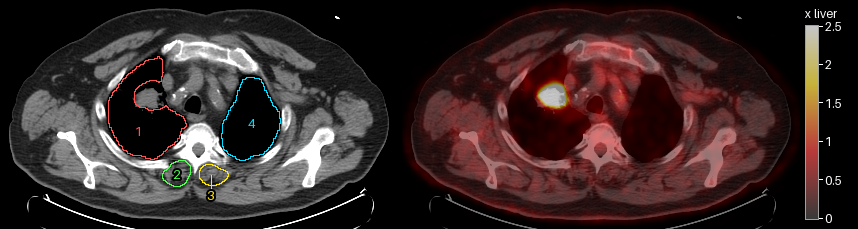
PET/CT with FDG, axial view; left: CT; right: fused PET/CT.
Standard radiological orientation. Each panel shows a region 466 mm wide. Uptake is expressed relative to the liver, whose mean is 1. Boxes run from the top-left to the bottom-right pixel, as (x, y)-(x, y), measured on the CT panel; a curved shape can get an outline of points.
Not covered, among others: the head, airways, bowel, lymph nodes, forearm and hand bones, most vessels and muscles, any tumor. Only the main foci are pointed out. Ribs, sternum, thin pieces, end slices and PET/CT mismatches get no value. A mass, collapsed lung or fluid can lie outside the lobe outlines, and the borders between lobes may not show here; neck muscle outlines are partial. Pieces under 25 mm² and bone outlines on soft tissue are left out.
Thoracic level.
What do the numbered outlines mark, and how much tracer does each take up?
1: upper lobe of the right lung, about 0.3 x liver
2: right paraspinal muscles, about 0.3 x liver
3: left paraspinal muscles, about 0.3 x liver
4: upper lobe of the left lung, about 0.2 x liver
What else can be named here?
Left scapula: outline (322, 126) (332, 129) (333, 140) (320, 148) (321, 165) (314, 183) (305, 186) (303, 181) (308, 171) (308, 163) (304, 159) (285, 163); about 0.4 x liver
Right scapula: outline (68, 131) (75, 134) (77, 145) (85, 156) (115, 166) (125, 177) (114, 168) (97, 165) (92, 170) (93, 186) (86, 186) (83, 181) (86, 174) (84, 164) (72, 144) (58, 136) (58, 133)
Sternum: (178, 42)-(231, 63)
Vertebrae (parts of two levels): (185, 123)-(214, 140) and outline (187, 140) (196, 141) (191, 151) (197, 158) (205, 151) (203, 142) (210, 142) (212, 150) (223, 159) (224, 165) (207, 160) (200, 163) (195, 171) (188, 159) (175, 156) (185, 147)
Right ribs: (108, 70)-(124, 89) and (97, 103)-(104, 120) and outline (101, 132) (104, 132) (127, 156) (140, 161) (166, 160) (167, 166) (139, 167) (121, 159) (107, 145) and (171, 136)-(184, 150)
Left ribs: (251, 63)-(257, 73) and (281, 108)-(289, 130) and (213, 138)-(228, 159) and (251, 146)-(279, 164)
There is a focus of increased uptake in the chest, right of the midline, next to the upper lobe of the right lung (peak above the display maximum of 2.5 x liver), at (135, 82)-(166, 108).